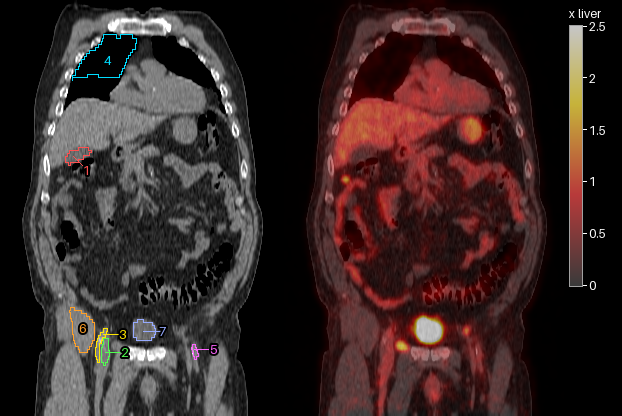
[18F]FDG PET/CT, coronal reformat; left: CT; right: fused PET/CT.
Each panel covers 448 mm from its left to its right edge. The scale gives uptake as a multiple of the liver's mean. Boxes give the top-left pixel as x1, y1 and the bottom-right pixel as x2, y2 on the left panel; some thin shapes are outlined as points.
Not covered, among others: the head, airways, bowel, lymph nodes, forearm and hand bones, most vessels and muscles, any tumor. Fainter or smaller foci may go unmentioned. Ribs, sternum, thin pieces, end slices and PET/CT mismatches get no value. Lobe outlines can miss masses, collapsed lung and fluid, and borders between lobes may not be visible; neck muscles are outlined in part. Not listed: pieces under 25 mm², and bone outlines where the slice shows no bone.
The plane lies in the front part of the trunk.
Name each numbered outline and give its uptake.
1: gallbladder, mean uptake 0.3 times the liver's
2: right femoral vein, mean uptake 0.7 times the liver's
3: right external iliac or femoral artery
4: right upper lobe, mean uptake 0.2 times the liver's
5: left femoral artery
6: right iliopsoas, mean uptake 0.3 times the liver's
7: urinary bladder, peak above 2.5 times the liver's mean, the top of the scale
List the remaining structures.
Liver: x1=49 y1=97 x2=165 y2=168; mean uptake on this slice 1.0 times the whole liver's mean
Right middle lobe: x1=66 y1=75 x2=118 y2=105; mean uptake 0.3 times the liver's
Left upper lobe: outline 152,38 174,38 180,47 184,47 185,50 191,50 198,62 212,75 214,87 219,91 220,99 217,91 213,90 212,87 207,87 206,83 197,83 192,77 186,77 185,74 176,74 171,68 166,68 165,63 161,62 160,58 156,58 153,52 and x1=220 y1=103 x2=224 y2=112; mean uptake 0.2 times the liver's
Pancreas: outline 148,144 159,150 158,155 146,155 143,162 139,162 138,165 134,166 129,175 134,181 134,187 132,190 125,190 119,184 125,156 135,153 136,150 142,150; mean uptake 0.6 times the liver's
Stomach: x1=173 y1=119 x2=196 y2=143 and x1=122 y1=144 x2=138 y2=155; mean uptake 1.1 times the liver's
Myocardium: x1=154 y1=75 x2=205 y2=115; mean uptake 0.6 times the liver's
Right atrium: x1=110 y1=75 x2=137 y2=105; mean uptake 0.7 times the liver's
Left ventricle: x1=166 y1=81 x2=200 y2=108; mean uptake 0.6 times the liver's
Right ventricle: x1=136 y1=69 x2=164 y2=115; mean uptake 0.7 times the liver's
Aorta: x1=128 y1=69 x2=141 y2=83
Left femoral vein: x1=185 y1=347 x2=189 y2=359
Portal and splenic vein: x1=111 y1=131 x2=116 y2=137
Pulmonary artery: x1=141 y1=59 x2=160 y2=68
Left pubic bone near the pubic tubercle: x1=147 y1=347 x2=165 y2=362; mean uptake 0.5 times the liver's
Right pubic bone near the pubic tubercle: x1=127 y1=347 x2=144 y2=359; mean uptake 0.4 times the liver's
Sternum: x1=122 y1=19 x2=162 y2=33
Right ribs: x1=92 y1=38 x2=99 y2=46 and x1=75 y1=53 x2=82 y2=62 and x1=65 y1=69 x2=72 y2=77 and x1=60 y1=88 x2=66 y2=96 and x1=56 y1=103 x2=62 y2=115 and x1=48 y1=125 x2=54 y2=133 and x1=44 y1=156 x2=48 y2=174 and x1=42 y1=191 x2=47 y2=199
Left ribs: x1=181 y1=38 x2=187 y2=46 and x1=199 y1=56 x2=204 y2=62 and x1=211 y1=69 x2=218 y2=80 and x1=220 y1=84 x2=226 y2=96 and x1=226 y1=103 x2=231 y2=115 and x1=232 y1=125 x2=238 y2=137 and x1=241 y1=160 x2=246 y2=177